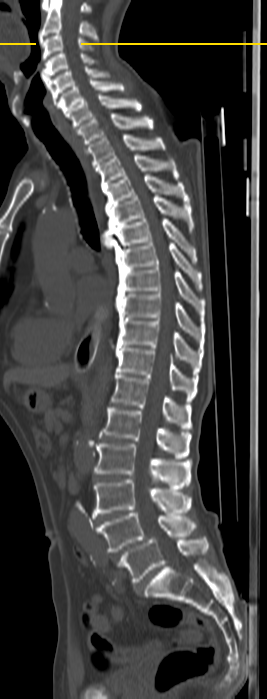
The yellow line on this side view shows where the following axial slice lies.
The line runs through the body of C3.
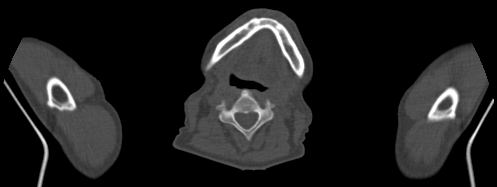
Axial CT, bone window.
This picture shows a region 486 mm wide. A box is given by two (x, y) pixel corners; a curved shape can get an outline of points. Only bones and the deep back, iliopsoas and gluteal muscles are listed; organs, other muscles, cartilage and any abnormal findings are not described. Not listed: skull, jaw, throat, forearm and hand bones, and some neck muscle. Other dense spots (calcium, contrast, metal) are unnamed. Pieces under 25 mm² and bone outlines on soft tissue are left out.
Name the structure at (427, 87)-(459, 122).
Left humerus.
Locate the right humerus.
At (46, 76)-(76, 112).
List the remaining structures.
C3 vertebra: outline (242, 90) (247, 90) (261, 109) (265, 108) (267, 100) (273, 104) (270, 109) (272, 119) (262, 123) (249, 140) (232, 123) (222, 122) (219, 119) (221, 110) (216, 108) (224, 101) (224, 108) (229, 110)